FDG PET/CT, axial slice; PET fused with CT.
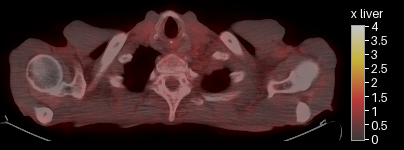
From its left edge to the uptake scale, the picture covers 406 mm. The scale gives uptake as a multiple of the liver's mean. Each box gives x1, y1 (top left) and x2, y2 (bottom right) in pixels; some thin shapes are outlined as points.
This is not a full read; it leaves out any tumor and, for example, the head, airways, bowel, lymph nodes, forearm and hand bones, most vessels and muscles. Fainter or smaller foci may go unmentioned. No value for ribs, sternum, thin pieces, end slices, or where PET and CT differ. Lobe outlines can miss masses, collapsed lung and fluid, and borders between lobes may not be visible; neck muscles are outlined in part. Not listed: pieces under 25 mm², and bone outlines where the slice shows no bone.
The slice passes through the thoracic inlet.
Left upper lobe: x1=205 y1=71 x2=226 y2=89. The right upper lobe is at x1=125 y1=47 x2=156 y2=89. The left thyroid lobe is at x1=182 y1=38 x2=190 y2=49. The left deep back muscles are at x1=178 y1=98 x2=200 y2=117, mean uptake 0.5 times the liver's. The right deep back muscles are at x1=141 y1=93 x2=166 y2=115, mean uptake 0.4 times the liver's. Left clavicle at x1=222 y1=33 x2=243 y2=56. The right clavicle is at outline 121,35 124,40 120,48 103,75 96,81 94,79 96,71 108,46 115,37. Left humerus at x1=291 y1=58 x2=320 y2=87. Right humerus x1=26 y1=54 x2=62 y2=94: mean uptake 0.2 times the liver's. Left scapula, x1=267 y1=74 x2=306 y2=96 and x1=297 y1=103 x2=311 y2=120, mean uptake 0.4 times the liver's. Right scapula, x1=51 y1=69 x2=85 y2=98 and x1=34 y1=107 x2=52 y2=122, mean uptake 0.4 times the liver's. Vertebrae (parts of three levels), x1=156 y1=54 x2=187 y2=74 and outline 174,74 183,74 190,89 179,100 174,117 169,120 168,102 148,86 160,75 168,75 164,79 164,85 173,92 180,85 and x1=192 y1=98 x2=202 y2=104, mean uptake 0.6 times the liver's. Right ribs at x1=119 y1=54 x2=131 y2=62 and x1=151 y1=71 x2=156 y2=78 and x1=112 y1=76 x2=123 y2=86. The left ribs are at x1=212 y1=52 x2=227 y2=60 and x1=188 y1=69 x2=196 y2=77 and x1=229 y1=73 x2=241 y2=82 and x1=201 y1=92 x2=230 y2=99.